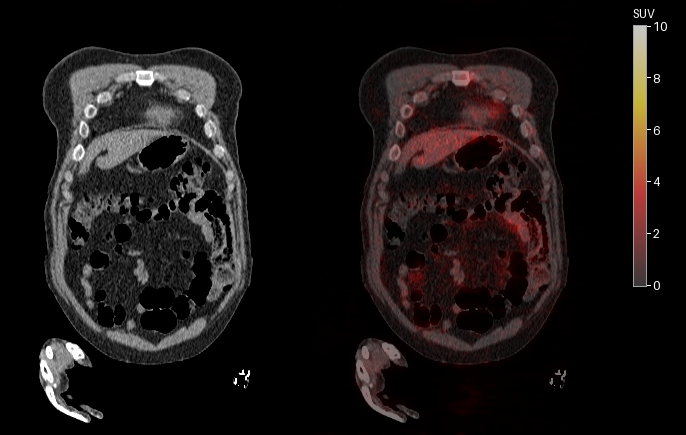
FDG PET/CT, coronal view; CT on the left, PET fused with CT on the right.
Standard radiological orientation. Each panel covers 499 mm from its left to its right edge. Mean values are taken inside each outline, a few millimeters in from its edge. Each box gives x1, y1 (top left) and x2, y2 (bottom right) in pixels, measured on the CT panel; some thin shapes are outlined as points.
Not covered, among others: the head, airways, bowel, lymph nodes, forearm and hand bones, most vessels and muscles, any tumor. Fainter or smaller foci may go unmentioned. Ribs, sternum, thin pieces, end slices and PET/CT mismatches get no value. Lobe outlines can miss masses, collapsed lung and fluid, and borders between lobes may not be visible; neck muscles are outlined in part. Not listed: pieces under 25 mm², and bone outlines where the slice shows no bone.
The plane lies in the front part of the trunk.
| Structure | Location | Uptake |
|---|---|---|
| liver | x1=80 y1=129 x2=168 y2=173 | SUVmean 1.8 |
| stomach | x1=136 y1=133 x2=187 y2=171 | SUVmean 0.5 |
| right ventricle | x1=150 y1=105 x2=173 y2=123 | - |
| sternum | x1=136 y1=69 x2=153 y2=85 | - |
| right ribs | x1=85 y1=105 x2=93 y2=115 and x1=80 y1=122 x2=87 y2=134 and x1=74 y1=144 x2=81 y2=156 | - |